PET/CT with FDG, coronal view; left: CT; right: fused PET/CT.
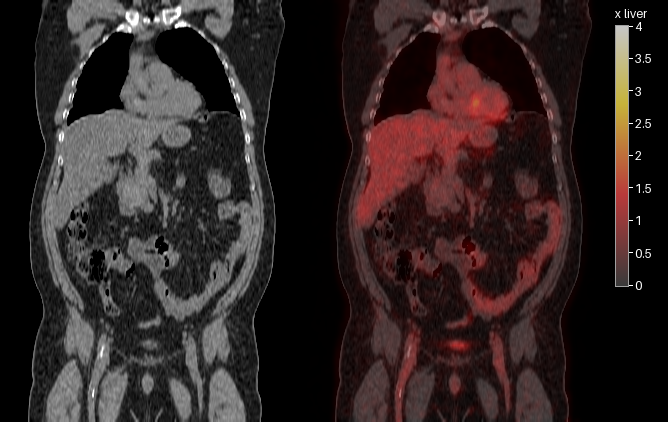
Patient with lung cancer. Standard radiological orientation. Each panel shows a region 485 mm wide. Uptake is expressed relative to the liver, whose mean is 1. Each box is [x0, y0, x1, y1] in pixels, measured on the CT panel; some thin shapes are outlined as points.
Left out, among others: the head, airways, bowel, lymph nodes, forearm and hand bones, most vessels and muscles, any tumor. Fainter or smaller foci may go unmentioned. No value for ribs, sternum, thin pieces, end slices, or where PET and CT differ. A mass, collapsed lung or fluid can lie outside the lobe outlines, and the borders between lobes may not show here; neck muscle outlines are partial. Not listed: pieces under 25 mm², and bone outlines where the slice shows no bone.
The plane lies in the middle of the trunk.
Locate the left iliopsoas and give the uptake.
At [203, 319, 219, 362]; mean uptake 0.2 times the liver's.
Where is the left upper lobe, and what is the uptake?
At [156, 28, 233, 108]; mean uptake 0.2 times the liver's.
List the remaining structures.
Pancreas: [130, 150, 159, 212]; mean uptake 0.6 times the liver's
Gallbladder: [106, 163, 110, 165]
Stomach: [162, 125, 191, 146]; mean uptake 0.8 times the liver's
Right external iliac or femoral artery: [95, 334, 105, 368]
Right atrium: [119, 78, 142, 115]; mean uptake 0.8 times the liver's
Right ribs: [117, 25, 122, 30] and [103, 38, 107, 43] and [89, 50, 92, 55] and [80, 63, 84, 68] and [72, 78, 76, 87] and [69, 94, 73, 102] and [63, 109, 68, 118] and [59, 131, 63, 140] and [59, 156, 62, 165]
Right middle lobe: [67, 75, 124, 121]; mean uptake 0.2 times the liver's
Myocardium: [160, 81, 202, 118]; mean uptake 1.2 times the liver's
Sternum: [143, 19, 148, 24] and [155, 19, 159, 21]
Left ribs: [177, 22, 189, 27] and [199, 31, 204, 37] and [214, 47, 219, 52] and [222, 59, 227, 68] and [229, 78, 233, 87] and [234, 94, 239, 102] and [240, 109, 245, 121] and [245, 134, 249, 143] and [246, 156, 249, 162]
Left ventricle: [171, 88, 195, 112]; mean uptake 1.0 times the liver's
Aorta: [129, 53, 148, 90]; mean uptake 0.8 times the liver's
Left external iliac or femoral artery: [189, 338, 196, 368]
Right ventricle: [142, 78, 172, 118]; mean uptake 0.8 times the liver's
Urinary bladder: [141, 341, 156, 346]
Liver: outline 107,109 121,109 122,113 129,113 130,116 136,116 137,119 165,119 166,122 173,122 173,124 161,131 159,137 148,147 142,158 136,158 128,149 125,149 121,155 107,155 105,165 110,166 112,169 111,177 108,180 102,180 93,193 89,193 78,205 74,205 63,227 57,230 50,221 48,203 59,193 60,184 64,177 65,131 72,122 77,122 83,116 99,116 100,113 106,113; mean uptake on this slice 1.0 times the whole liver's mean
Left clavicle: [162, 9, 180, 24]; mean uptake 0.4 times the liver's
Right upper lobe: [77, 34, 131, 83]; mean uptake 0.2 times the liver's
Right iliopsoas: [74, 316, 93, 362]; mean uptake 0.3 times the liver's
Right clavicle: [126, 13, 138, 27]; mean uptake 0.5 times the liver's
Right external iliac or femoral vein: [102, 344, 109, 365]
Left lower lobe: [219, 103, 238, 115]
Pulmonary artery: [148, 63, 170, 77]; mean uptake 0.8 times the liver's
Left femoral vein: [186, 347, 191, 365]